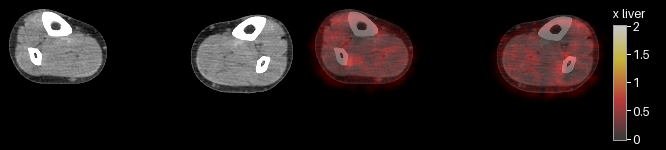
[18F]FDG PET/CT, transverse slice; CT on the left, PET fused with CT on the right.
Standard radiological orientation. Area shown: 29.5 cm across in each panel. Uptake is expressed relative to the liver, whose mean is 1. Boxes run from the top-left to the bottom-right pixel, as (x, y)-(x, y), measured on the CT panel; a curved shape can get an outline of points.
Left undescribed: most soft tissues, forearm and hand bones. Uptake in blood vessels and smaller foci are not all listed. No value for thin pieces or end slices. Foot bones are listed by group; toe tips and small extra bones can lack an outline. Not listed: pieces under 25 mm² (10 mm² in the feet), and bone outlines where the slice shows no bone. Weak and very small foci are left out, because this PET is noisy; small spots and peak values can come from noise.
The slice passes through the lower legs.
| Structure | Location | Uptake |
|---|---|---|
| left fibula | (256, 56)-(269, 73) | - |
| right fibula | (28, 47)-(41, 65) | - |
| left tibia | (233, 16)-(265, 40) | mean uptake 0.2 times the liver's |
| right tibia | (42, 11)-(71, 36) | mean uptake 0.2 times the liver's |